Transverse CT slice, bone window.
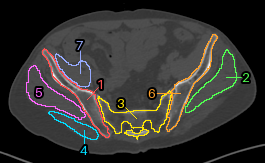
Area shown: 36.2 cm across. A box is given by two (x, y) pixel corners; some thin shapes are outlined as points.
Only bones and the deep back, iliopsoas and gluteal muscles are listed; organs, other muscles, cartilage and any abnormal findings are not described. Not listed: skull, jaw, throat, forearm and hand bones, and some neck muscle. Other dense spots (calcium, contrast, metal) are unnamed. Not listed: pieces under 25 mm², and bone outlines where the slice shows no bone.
The slice passes through the pelvis.
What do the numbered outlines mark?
1: right ilium
2: left gluteus medius
3: sacrum
4: right gluteus maximus
5: right gluteus medius
6: left ilium
7: right iliopsoas
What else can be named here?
Left deep back muscles: (146, 134)-(154, 137)
Right deep back muscles: (116, 134)-(133, 140)
Left gluteus maximus: outline (216, 100) (222, 100) (222, 102) (210, 113) (186, 131) (177, 131) (185, 118)
Left gluteus minimus: outline (216, 42) (220, 42) (224, 47) (221, 59) (213, 74) (196, 86) (196, 82) (211, 66) (212, 49)
Right gluteus minimus: outline (40, 58) (44, 59) (51, 76) (69, 94) (49, 85) (38, 64)
Left iliopsoas: (167, 35)-(209, 78)